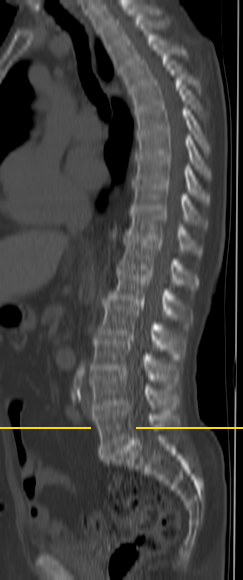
The yellow line on this side view shows where the following axial slice lies.
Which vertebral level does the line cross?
Level: L5.
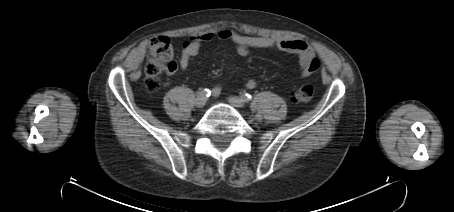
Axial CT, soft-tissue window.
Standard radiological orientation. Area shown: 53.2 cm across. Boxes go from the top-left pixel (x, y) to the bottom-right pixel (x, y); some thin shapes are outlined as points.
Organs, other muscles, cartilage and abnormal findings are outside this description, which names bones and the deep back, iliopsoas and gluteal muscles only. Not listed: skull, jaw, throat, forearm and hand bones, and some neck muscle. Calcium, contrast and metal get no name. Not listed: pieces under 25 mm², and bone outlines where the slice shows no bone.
The L5 vertebra is at (195, 104) to (252, 133) and outline (236, 140) (244, 146) (245, 151) (227, 156) (222, 162) (221, 172) (216, 158) (200, 152) (200, 148) (208, 143) (222, 153). Left ilium: outline (336, 79) (343, 85) (343, 94) (315, 122) (288, 137) (277, 151) (271, 172) (258, 179) (257, 169) (264, 152) (281, 131) (299, 126) (318, 113). The right ilium is at outline (117, 67) (123, 70) (126, 94) (134, 110) (153, 127) (165, 130) (181, 151) (186, 170) (184, 178) (173, 171) (162, 144) (136, 120) (112, 91) (109, 76). Sacrum: (175, 133) to (188, 145). Left deep back muscles at (228, 157) to (253, 185). The right deep back muscles are at (189, 155) to (217, 185). Right gluteus maximus: (148, 167) to (162, 174). Left gluteus medius at outline (337, 103) (340, 104) (340, 114) (327, 142) (291, 163) (279, 165) (278, 157) (286, 144) (315, 125). The right gluteus medius is at outline (108, 95) (160, 146) (168, 160) (166, 165) (132, 150) (119, 140) (111, 123). Left psoas at (250, 92) to (284, 121). Left iliacus at outline (324, 95) (321, 105) (309, 118) (292, 126) (279, 129) (282, 125) (311, 109). Right psoas at (164, 87) to (194, 119). Right iliacus at (137, 109) to (164, 126).